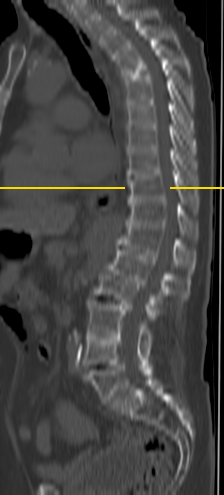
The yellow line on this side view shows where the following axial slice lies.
The slice is at T10.
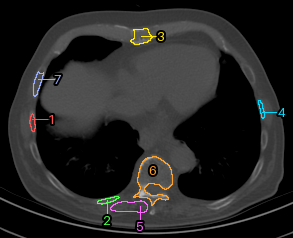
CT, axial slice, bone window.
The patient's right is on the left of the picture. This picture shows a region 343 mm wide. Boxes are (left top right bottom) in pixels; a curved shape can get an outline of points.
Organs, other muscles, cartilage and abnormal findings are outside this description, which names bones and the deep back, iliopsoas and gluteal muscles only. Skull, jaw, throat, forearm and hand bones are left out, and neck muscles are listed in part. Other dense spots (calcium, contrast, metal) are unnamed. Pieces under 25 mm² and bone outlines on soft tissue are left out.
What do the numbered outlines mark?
1: right 7th rib
2: right 10th rib
3: sternum
4: left 7th rib
5: right deep back muscles
6: T10 vertebra
7: right 6th rib
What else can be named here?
Part of T9: (150 210 154 214)
Left 6th rib: (243 66 254 84)
Left 8th rib: (261 131 266 149)
Left 9th rib: (251 160 262 182)
Left 10th rib: (207 196 233 209)
Right 8th rib: (30 142 40 163)
Right 9th rib: (48 174 72 196)
Left deep back muscles: (157 203 196 215)